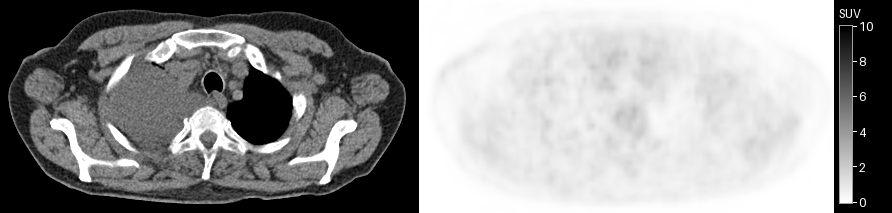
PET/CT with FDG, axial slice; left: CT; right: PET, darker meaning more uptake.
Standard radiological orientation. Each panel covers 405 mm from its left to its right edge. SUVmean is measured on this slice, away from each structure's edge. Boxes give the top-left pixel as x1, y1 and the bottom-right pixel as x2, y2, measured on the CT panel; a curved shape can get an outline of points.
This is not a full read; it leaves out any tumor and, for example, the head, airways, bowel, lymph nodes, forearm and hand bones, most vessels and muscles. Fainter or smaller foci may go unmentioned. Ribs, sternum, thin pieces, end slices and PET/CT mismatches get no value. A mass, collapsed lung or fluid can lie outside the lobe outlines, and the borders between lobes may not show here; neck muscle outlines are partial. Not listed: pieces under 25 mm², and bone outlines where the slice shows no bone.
Level of the thoracic inlet.
| Structure | Location | Uptake |
|---|---|---|
| left upper lobe | x1=228 y1=68 x2=290 y2=143 | SUVmean 0.6 |
| left thyroid lobe | x1=215 y1=67 x2=226 y2=77 | - |
| left deep back muscles | x1=214 y1=152 x2=245 y2=178 | SUVmean 0.8 |
| right deep back muscles | x1=168 y1=152 x2=202 y2=177 | SUVmean 0.9 |
| left clavicle | x1=228 y1=47 x2=240 y2=56 | - |
| left scapula | outline 347,119 352,119 356,126 340,138 338,157 327,182 320,181 327,170 324,161 291,162 319,152 335,123 | SUVmean 1.3 |
| right scapula | outline 55,118 66,118 72,123 79,145 90,156 110,163 125,159 138,163 139,167 133,164 116,167 94,164 88,170 90,179 82,180 67,135 51,126 | SUVmean 1.1 |
| sternum | x1=174 y1=29 x2=240 y2=48 | - |
| vertebrae (parts of two levels) | x1=189 y1=107 x2=225 y2=131 and x1=174 y1=130 x2=202 y2=154 and x1=214 y1=130 x2=244 y2=154 and x1=202 y1=153 x2=214 y2=178 | - |
| right ribs | x1=146 y1=44 x2=170 y2=63 and x1=108 y1=58 x2=133 y2=89 and x1=170 y1=121 x2=189 y2=148 and x1=109 y1=125 x2=134 y2=151 | - |
| left ribs | x1=248 y1=45 x2=279 y2=81 and x1=292 y1=91 x2=304 y2=118 and x1=226 y1=123 x2=242 y2=143 and x1=248 y1=139 x2=288 y2=152 | - |